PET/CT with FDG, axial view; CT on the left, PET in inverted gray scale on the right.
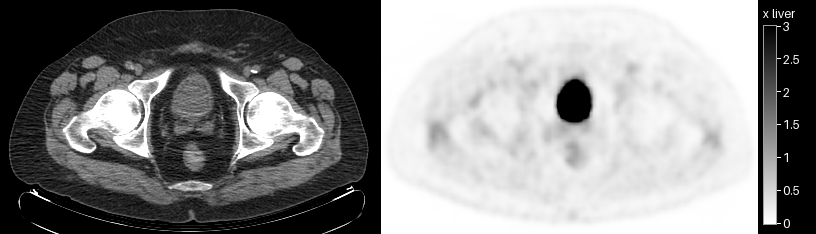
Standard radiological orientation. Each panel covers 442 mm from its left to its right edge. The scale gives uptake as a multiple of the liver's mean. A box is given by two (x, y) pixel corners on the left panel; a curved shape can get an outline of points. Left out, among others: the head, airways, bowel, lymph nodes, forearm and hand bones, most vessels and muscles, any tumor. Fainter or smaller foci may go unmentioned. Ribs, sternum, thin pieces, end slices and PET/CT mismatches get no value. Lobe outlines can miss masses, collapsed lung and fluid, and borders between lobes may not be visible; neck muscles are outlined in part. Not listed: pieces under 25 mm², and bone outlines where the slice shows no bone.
The slice passes through the pelvis.
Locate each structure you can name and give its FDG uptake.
Urinary bladder, (171, 73)-(212, 118), peak above 3 times the liver's mean, the top of the scale. Left femoral artery at (251, 65)-(260, 73). Right femoral artery at (125, 62)-(133, 69). Left femoral vein at (242, 67)-(251, 76). The right femoral vein is at (133, 64)-(142, 74). Left gluteus maximus (211, 149)-(335, 203): mean uptake 0.3 times the liver's. Right gluteus maximus outline (56, 146) (88, 160) (137, 169) (167, 189) (172, 198) (167, 203) (158, 204) (88, 181) (55, 158) (53, 150): mean uptake 0.3 times the liver's. The right gluteus medius is at (53, 114)-(62, 129). Left iliopsoas (265, 70)-(295, 99): mean uptake 0.3 times the liver's. Right iliopsoas (96, 67)-(122, 82): mean uptake 0.4 times the liver's. Left hip bone around the acetabulum, outline (221, 73) (256, 87) (258, 94) (253, 101) (245, 103) (243, 115) (254, 128) (272, 140) (269, 146) (237, 159) (235, 153) (240, 140) (237, 105) (224, 89), mean uptake 0.4 times the liver's. Right hip bone around the acetabulum, outline (166, 71) (169, 74) (165, 84) (149, 102) (145, 131) (149, 156) (119, 146) (114, 137) (133, 125) (139, 109) (130, 95) (129, 85) (134, 81) (155, 78), mean uptake 0.5 times the liver's. The coccyx or lowest sacrum is at (170, 181)-(211, 190). Left femur (247, 92)-(323, 155): mean uptake 0.1 times the liver's. The right femur is at (63, 89)-(140, 152), mean uptake 0.2 times the liver's.